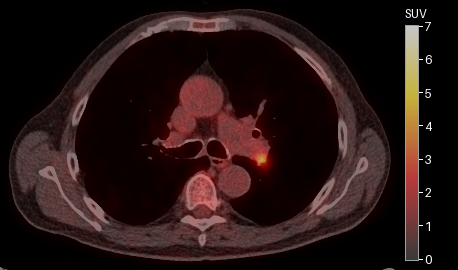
[18F]FDG PET/CT, axial slice; PET fused with CT.
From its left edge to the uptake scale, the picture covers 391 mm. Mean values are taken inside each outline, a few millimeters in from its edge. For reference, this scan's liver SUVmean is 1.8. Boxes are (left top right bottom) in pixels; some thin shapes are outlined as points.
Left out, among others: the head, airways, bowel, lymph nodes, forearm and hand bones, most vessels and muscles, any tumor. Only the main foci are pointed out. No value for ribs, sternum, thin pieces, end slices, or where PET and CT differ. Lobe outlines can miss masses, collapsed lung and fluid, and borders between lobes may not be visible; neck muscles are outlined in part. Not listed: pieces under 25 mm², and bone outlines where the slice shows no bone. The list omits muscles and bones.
The slice passes through the chest.
The left lower lobe is at (231 149 336 224), SUVmean 0.3, well below the liver. Right lower lobe (86 158 207 224): SUVmean 0.3, well below the liver. The left upper lobe is at (203 31 336 159), SUVmean 0.3, well below the liver. Right upper lobe, (76 32 204 179), SUVmean 0.3, well below the liver. Aorta, (180 77 222 116) and (219 164 250 197), SUVmean 1.3, below the liver. Pulmonary artery, (219 117 267 160), SUVmean 1.4, below the liver.